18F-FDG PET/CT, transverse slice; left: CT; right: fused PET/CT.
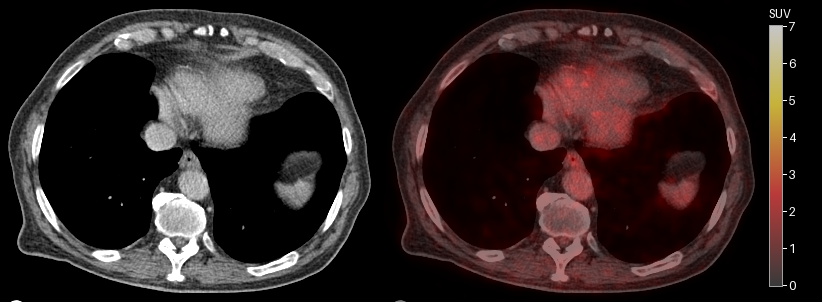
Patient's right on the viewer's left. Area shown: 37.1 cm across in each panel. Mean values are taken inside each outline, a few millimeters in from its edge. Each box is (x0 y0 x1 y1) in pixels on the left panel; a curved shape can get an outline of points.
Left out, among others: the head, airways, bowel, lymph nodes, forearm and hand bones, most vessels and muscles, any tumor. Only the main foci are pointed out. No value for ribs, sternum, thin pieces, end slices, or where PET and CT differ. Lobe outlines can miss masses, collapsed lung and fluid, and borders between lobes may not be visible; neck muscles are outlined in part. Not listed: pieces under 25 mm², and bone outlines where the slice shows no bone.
Lower chest and upper abdomen.
Structures:
- Left lower lobe: (196 93 345 262); SUVmean about 0.4
- Right lower lobe: (39 55 180 248); SUVmean about 0.3
- Right middle lobe: (90 55 118 63)
- Spleen: (284 180 309 202)
- Myocardium: (207 98 257 145); SUVmean about 1.6
- Right atrium: (158 89 183 126)
- Right ventricle: (175 69 263 115); SUVmean about 1.4
- Aorta: (178 170 209 200); SUVmean about 1.6
- Inferior vena cava: (144 124 175 149); SUVmean about 1.5
- Left deep back muscles: (184 258 238 282); SUVmean about 0.9
- Right deep back muscles: (122 252 171 276); SUVmean about 0.9
- Vertebrae (parts of two levels): (153 193 181 208) and (179 198 205 228) and (155 218 165 231) and (161 238 174 248) and (182 240 197 249) and outline 159,246 171,249 176,255 197,250 181,263 178,270 181,275 180,280 175,277 169,279 173,264
- Right ribs: (56 63 80 88) and (33 126 43 159) and outline 38,189 43,192 48,201 60,231 53,226 42,211 36,194 and (93 250 118 260)
- Left ribs: (316 81 332 99) and (343 129 351 154) and (323 192 342 231) and (202 233 213 250) and outline 290,252 295,252 297,255 297,259 291,265 260,276 247,271 247,267 274,263